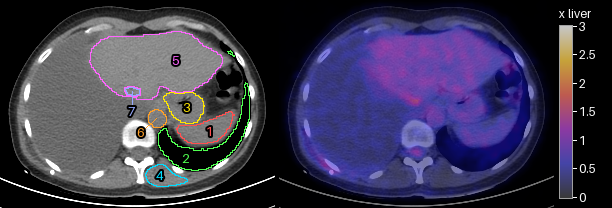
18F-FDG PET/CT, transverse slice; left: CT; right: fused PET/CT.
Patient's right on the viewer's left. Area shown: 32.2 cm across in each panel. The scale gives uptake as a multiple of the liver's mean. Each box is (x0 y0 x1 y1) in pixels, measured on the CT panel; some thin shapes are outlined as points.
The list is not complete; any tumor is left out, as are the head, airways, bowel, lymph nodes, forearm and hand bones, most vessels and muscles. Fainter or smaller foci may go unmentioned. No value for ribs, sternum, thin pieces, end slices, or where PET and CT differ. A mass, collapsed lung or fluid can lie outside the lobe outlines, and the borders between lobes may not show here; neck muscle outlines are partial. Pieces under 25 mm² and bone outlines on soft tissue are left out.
Level of the lung bases and upper abdomen.
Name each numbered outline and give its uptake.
1: spleen, mean uptake 0.7 times the liver's
2: left lower lobe, mean uptake 0.4 times the liver's
3: stomach, mean uptake 0.8 times the liver's
4: left deep back muscles, mean uptake 0.2 times the liver's
5: liver, mean uptake on this slice 0.9 times the whole liver's mean
6: aorta, mean uptake 0.9 times the liver's
7: inferior vena cava
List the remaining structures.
Left upper lobe: (222 45 229 51)
Right deep back muscles: (98 164 135 186); mean uptake 0.3 times the liver's
Vertebra: (123 139 153 146) and outline 145,159 151,159 152,163 143,169 143,181 140,183 137,181 138,175 135,168 125,161 131,160 140,163
Right ribs: (38 49 50 62) and (24 84 29 100) and (25 120 30 136) and (46 160 59 172) and (91 171 103 178)
Left ribs: (235 53 244 66) and (249 86 253 99) and (245 122 251 137) and (214 159 227 169) and (172 167 182 172)